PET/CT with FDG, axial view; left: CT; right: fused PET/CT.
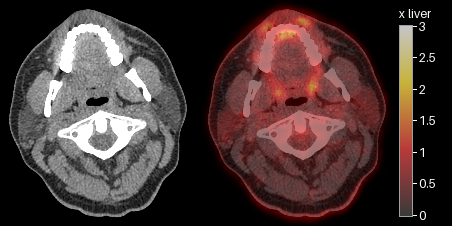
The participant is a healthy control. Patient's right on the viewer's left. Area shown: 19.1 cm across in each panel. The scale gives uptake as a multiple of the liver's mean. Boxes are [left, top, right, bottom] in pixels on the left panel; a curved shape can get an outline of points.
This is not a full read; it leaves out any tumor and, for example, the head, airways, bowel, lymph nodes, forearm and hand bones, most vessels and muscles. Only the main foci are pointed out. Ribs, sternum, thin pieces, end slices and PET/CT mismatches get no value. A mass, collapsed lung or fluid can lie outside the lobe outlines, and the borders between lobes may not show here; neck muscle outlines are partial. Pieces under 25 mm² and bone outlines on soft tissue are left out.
Level of the upper cervical spine.
Anatomy and uptake:
Cervical vertebrae (parts of two levels): outline 99,110 144,123 129,139 121,141 127,141 122,148 105,159 86,152 75,140 59,134 60,130 and [96, 118, 105, 131]; mean uptake 0.6 times the liver's
Focal uptake at the level of the upper neck, over 4 cm in front of the spine, at [79, 30, 96, 38]: peak uptake 1.8 times the liver's mean. There is a focus of increased uptake at the level of the upper neck, left of the midline, in front of the spine (peak uptake 1.7 times the liver's mean), at [109, 81, 117, 92].